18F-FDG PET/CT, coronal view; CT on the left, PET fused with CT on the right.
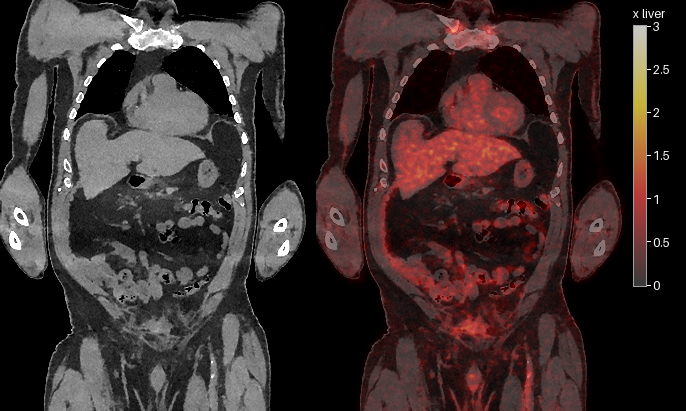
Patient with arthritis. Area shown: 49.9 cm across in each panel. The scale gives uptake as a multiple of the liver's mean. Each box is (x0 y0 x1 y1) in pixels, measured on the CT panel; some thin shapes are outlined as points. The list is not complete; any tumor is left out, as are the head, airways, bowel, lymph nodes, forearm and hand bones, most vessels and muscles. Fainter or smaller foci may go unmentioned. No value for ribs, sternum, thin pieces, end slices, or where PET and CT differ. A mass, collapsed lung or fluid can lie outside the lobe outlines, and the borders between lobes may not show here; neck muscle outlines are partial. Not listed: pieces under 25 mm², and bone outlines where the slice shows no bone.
The plane lies in the front part of the trunk.
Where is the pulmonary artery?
At (155 74 172 81).
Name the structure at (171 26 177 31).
Left clavicle.
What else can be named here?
Sternum: (138 29 172 49)
Portal and splenic vein: (132 155 139 160)
Right atrium: (126 90 135 103)
Left upper lobe: (163 45 231 114); mean uptake 0.1 times the liver's
Right clavicle: (119 14 142 30)
Right ribs: (129 34 137 48) and (112 44 121 50) and (97 59 105 66) and (84 76 91 85) and (76 92 82 101) and (69 109 75 118) and (63 129 68 139) and (63 160 70 171) and (63 179 69 186)
Liver: (74 119 203 198); here 0.9 times the whole liver's mean
Stomach: (197 159 217 186) and (141 177 153 186); mean uptake 0.4 times the liver's
Left ventricle: (176 96 203 128); mean uptake 0.7 times the liver's
Right middle lobe: (76 87 123 115); mean uptake 0.1 times the liver's
Right ventricle: (134 80 181 135); mean uptake 0.7 times the liver's
Left ribs: (173 35 181 48) and (197 44 203 50) and (213 60 218 68) and (222 76 228 85) and (229 95 234 104) and (235 112 239 121) and (242 134 246 143) and (241 164 245 176) and (239 187 242 194)
Myocardium: (168 90 208 134); mean uptake 0.4 times the liver's
Right upper lobe: (88 49 134 88); mean uptake 0.1 times the liver's
Pancreas: (156 186 177 195) and (146 192 151 195)